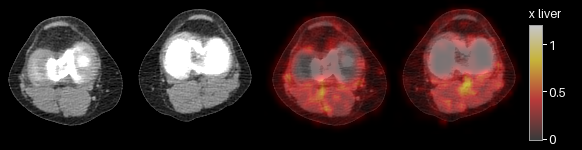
FDG PET/CT, axial slice; CT on the left, PET fused with CT on the right.
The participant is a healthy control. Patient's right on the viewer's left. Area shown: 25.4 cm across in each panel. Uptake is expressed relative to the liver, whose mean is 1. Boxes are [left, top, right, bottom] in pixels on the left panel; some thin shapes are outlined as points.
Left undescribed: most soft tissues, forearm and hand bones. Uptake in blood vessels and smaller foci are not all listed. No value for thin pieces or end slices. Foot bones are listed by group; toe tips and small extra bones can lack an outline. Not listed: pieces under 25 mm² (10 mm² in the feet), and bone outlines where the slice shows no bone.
Knee region.
The right femur is at [77, 52, 89, 69]. Left tibia [163, 33, 230, 78]: mean uptake 0.1 times the liver's. Right tibia, [31, 44, 93, 84], mean uptake 0.1 times the liver's.